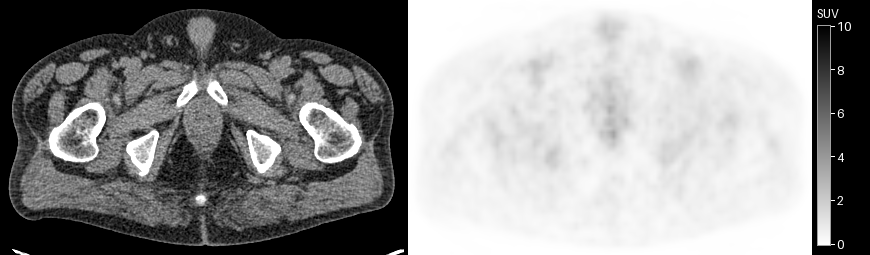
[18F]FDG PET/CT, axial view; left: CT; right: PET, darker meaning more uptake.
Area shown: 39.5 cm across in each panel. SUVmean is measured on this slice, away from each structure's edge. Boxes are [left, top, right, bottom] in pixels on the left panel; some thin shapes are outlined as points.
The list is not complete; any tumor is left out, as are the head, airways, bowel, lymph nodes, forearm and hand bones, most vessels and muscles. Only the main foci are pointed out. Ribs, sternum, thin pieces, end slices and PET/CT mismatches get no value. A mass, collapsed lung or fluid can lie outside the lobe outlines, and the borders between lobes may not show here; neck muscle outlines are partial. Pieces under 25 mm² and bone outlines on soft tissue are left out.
Pelvic level.
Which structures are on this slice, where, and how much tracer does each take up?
Left gluteus maximus, [218, 160, 378, 225], mean SUV 0.6. Right gluteus maximus [29, 160, 179, 225]: mean SUV 0.5. Left iliopsoas muscle [300, 73, 322, 97]: mean SUV 0.8. Right iliopsoas muscle [86, 69, 113, 99]: mean SUV 0.8. The left ischium is at [246, 130, 279, 172], mean SUV 1.4. The left pubis is at [208, 80, 227, 106], mean SUV 1.5. The right ischium is at [126, 130, 157, 176], mean SUV 1.5. The right pubis is at [175, 81, 196, 108]. The coccyx or lowest sacrum is at [195, 193, 205, 203]. The left femur is at [299, 102, 361, 162], mean SUV 0.9. The right femur is at [49, 102, 105, 161], mean SUV 0.9.